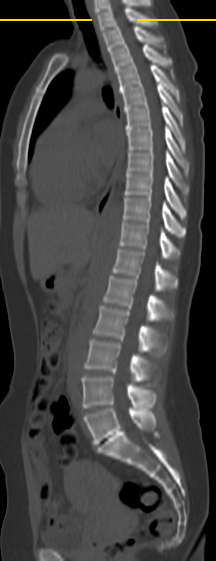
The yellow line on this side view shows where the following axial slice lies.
The line runs through the body of T1.
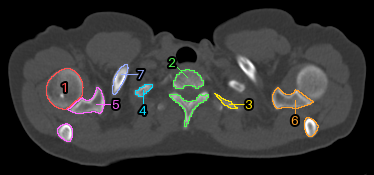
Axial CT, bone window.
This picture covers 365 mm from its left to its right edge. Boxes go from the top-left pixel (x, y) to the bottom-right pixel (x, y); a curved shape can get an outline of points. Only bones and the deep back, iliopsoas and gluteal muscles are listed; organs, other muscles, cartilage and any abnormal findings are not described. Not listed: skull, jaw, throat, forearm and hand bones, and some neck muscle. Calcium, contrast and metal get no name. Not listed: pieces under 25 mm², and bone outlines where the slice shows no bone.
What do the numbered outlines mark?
1: right humerus
2: T1 vertebra
3: left 2nd rib
4: right 1st rib
5: right scapula
6: left scapula
7: right clavicle
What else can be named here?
Part of T2: (215, 101) to (221, 109) and (158, 103) to (164, 108)
Left 1st rib: (229, 80) to (244, 91)
Left clavicle: (237, 55) to (255, 82)
Left humerus: (295, 64) to (327, 101)
Left deep back muscles: (193, 106) to (218, 129)
Right deep back muscles: (159, 104) to (181, 126)